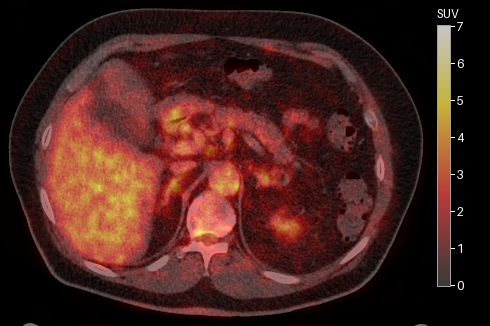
PET/CT with FDG, transverse slice; PET fused with CT.
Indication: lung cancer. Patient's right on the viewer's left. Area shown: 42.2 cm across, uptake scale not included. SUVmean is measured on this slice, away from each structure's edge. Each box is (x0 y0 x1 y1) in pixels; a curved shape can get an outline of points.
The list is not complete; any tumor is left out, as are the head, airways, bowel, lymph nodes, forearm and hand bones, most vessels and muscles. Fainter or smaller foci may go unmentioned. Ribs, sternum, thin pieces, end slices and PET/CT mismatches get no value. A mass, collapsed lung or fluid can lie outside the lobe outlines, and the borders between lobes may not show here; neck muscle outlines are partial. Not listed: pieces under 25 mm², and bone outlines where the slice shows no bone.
Abdomen.
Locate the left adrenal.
At (254 173 280 187).
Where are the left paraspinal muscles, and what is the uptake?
At (211 256 275 296); mean SUV 0.9.
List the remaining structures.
Left ribs: (365 111 377 129) and (378 159 383 179) and (341 239 367 263) and (264 271 296 283)
Right adrenal: (161 179 180 204)
Vertebra: (187 196 233 238) and outline 191,240 203,243 205,247 218,243 226,248 226,252 214,252 207,260 206,266 200,250 188,250 179,258 177,251 187,247; mean SUV 2.6
Left kidney: (273 217 292 230)
Gallbladder: (90 99 152 141) and (93 77 99 85); mean SUV 0.9
Pancreas: outline 217,108 266,114 280,130 300,167 294,169 289,162 274,161 264,143 247,130 233,126 214,129 213,117; mean SUV 1.9
Stomach with its contents: (165 93 213 115); mean SUV 2.1; within 1 cm of its outline or inside it: SUV up to 4.8 here
Aorta: (208 167 238 195); mean SUV 3.4
Right ribs: (42 127 50 147) and (40 190 55 222) and (148 256 167 269) and (87 262 116 276)
Portal or splenic vein: (170 140 200 155) and (245 136 266 156); mean SUV 3.0
Right paraspinal muscles: (139 254 201 289); mean SUV 1.0
IVC: (170 162 195 173)
Liver: (47 59 173 263) and (161 53 175 59); mean SUV 3.0